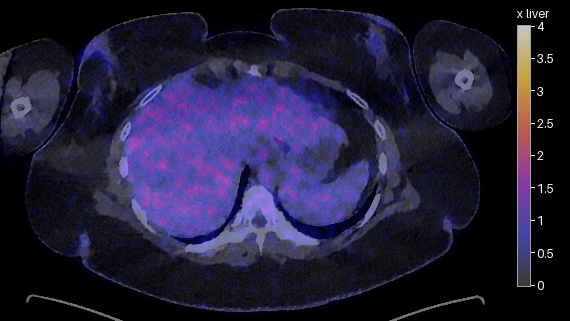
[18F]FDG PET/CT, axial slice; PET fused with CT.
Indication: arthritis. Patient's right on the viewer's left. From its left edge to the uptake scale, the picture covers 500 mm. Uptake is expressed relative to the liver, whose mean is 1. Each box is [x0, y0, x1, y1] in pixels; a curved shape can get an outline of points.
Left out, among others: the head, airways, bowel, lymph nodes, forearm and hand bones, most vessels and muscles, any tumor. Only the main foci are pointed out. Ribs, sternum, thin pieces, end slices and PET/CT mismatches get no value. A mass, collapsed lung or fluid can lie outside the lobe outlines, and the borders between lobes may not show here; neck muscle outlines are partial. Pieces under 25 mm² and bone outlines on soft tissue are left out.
Level of the lung bases and upper abdomen.
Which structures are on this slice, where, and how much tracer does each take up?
On this slice:
- Liver: [126, 79, 337, 236]; here 1.0 times the whole liver's mean
- Left lower lobe: outline 373,194 366,213 355,224 329,238 307,235 290,219 322,228 335,225 354,217
- Right lower lobe: [229, 168, 248, 218] and [181, 228, 221, 242]
- Spleen: [279, 159, 369, 224]; mean uptake 0.8 times the liver's
- Stomach: [279, 127, 344, 187]; mean uptake 0.6 times the liver's
- Aorta: [258, 165, 278, 187]; mean uptake 0.9 times the liver's
- Inferior vena cava: [238, 148, 251, 159]
- Left deep back muscles: [264, 235, 307, 257]; mean uptake 0.3 times the liver's
- Right deep back muscles: [215, 237, 256, 259]; mean uptake 0.2 times the liver's
- Left humerus: [456, 68, 473, 89]; mean uptake 0.4 times the liver's
- Right humerus: [10, 96, 29, 116]; mean uptake 0.2 times the liver's
- Sternum: [245, 64, 261, 75]
- Vertebrae (parts of two levels): [230, 186, 287, 242] and [256, 236, 263, 251]; mean uptake 0.8 times the liver's
- Right ribs: [140, 84, 160, 105] and [121, 121, 130, 139] and [120, 157, 126, 176] and [132, 200, 151, 230] and outline 239,213 241,222 232,231 229,240 207,250 184,250 184,246 210,241 230,229
- Left ribs: [348, 91, 367, 108] and [375, 120, 384, 137] and [380, 154, 385, 173] and [360, 194, 379, 227] and outline 279,212 292,228 319,242 303,244 292,240 277,221